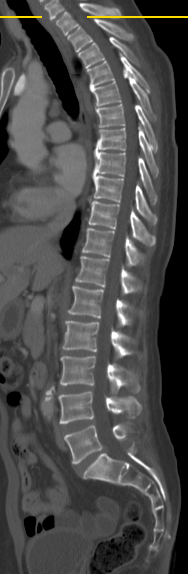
Sagittal CT along the spine; the yellow line, broken over the vertebra, marks the level of the next picture.
Level: T1.
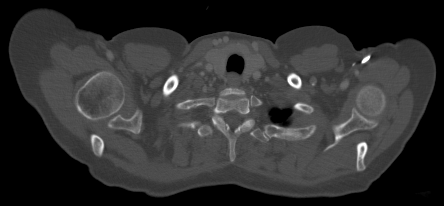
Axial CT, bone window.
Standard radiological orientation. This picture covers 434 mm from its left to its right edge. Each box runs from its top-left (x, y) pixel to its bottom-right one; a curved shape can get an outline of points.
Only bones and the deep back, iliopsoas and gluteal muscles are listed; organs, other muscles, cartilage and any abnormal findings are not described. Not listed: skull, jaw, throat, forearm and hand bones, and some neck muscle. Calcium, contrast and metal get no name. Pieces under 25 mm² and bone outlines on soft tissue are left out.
[{"structure": "part of C7", "location": "(221, 87) to (243, 94)"}, {"structure": "T1", "location": "(214, 98) to (249, 113) and (211, 117) to (227, 134) and (230, 140) to (235, 160)"}, {"structure": "part of T2", "location": "(251, 128) to (267, 142) and (198, 125) to (211, 136) and (235, 120) to (253, 132)"}, {"structure": "left rib 1", "location": "(294, 103) to (313, 113) and (251, 98) to (260, 105)"}, {"structure": "left rib 2", "location": "(264, 125) to (315, 139)"}, {"structure": "right rib 1", "location": "(176, 98) to (215, 108)"}, {"structure": "right rib 2", "location": "(179, 121) to (202, 128)"}, {"structure": "left clavicle", "location": "(288, 73) to (300, 88)"}, {"structure": "right clavicle", "location": "(163, 74) to (178, 96)"}, {"structure": "left humerus", "location": "(354, 85) to (385, 117)"}, {"structure": "right humerus", "location": "(76, 71) to (124, 120)"}, {"structure": "left scapula", "location": "(331, 107) to (379, 146) and (355, 141) to (367, 171)"}, {"structure": "right scapula", "location": "(105, 111) to (141, 133) and (91, 134) to (104, 156)"}, {"structure": "left paraspinal muscles", "location": "(238, 137) to (266, 165)"}, {"structure": "right paraspinal muscles", "location": "(199, 134) to (226, 160)"}]